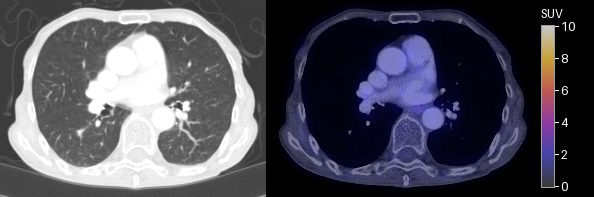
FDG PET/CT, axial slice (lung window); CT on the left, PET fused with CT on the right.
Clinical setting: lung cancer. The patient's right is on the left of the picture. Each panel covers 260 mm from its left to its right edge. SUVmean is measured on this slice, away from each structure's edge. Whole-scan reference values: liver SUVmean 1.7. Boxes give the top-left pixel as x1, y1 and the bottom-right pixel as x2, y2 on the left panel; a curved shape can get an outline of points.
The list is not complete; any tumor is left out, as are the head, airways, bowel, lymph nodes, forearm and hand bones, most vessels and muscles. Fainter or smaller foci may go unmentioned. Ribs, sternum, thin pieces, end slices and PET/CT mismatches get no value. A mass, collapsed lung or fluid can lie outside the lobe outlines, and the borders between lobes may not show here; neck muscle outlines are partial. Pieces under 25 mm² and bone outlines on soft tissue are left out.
Thoracic level.
Anatomy and uptake:
Left lower lobe: x1=157 y1=93 x2=235 y2=165; SUVmean 0.4, well below the liver
Right lower lobe: x1=37 y1=106 x2=130 y2=166; SUVmean 0.4, well below the liver
Right middle lobe: x1=31 y1=61 x2=96 y2=117; SUVmean 0.3, well below the liver
Left upper lobe: x1=139 y1=21 x2=235 y2=101; SUVmean 0.3, well below the liver
Right upper lobe: x1=34 y1=19 x2=138 y2=72; SUVmean 0.3, well below the liver
Left atrium: x1=127 y1=75 x2=158 y2=101; SUVmean 1.6, similar to the liver
Aorta: x1=108 y1=47 x2=135 y2=74 and x1=151 y1=107 x2=173 y2=129; SUVmean 1.5, similar to the liver
Pulmonary artery: x1=134 y1=36 x2=161 y2=66 and x1=93 y1=95 x2=110 y2=108; SUVmean 1.6, similar to the liver
Left deep back muscles: x1=142 y1=170 x2=164 y2=183
Right deep back muscles: x1=107 y1=169 x2=130 y2=183
Left scapula: x1=219 y1=128 x2=248 y2=162
Right scapula: x1=18 y1=133 x2=51 y2=164
Sternum: x1=119 y1=13 x2=149 y2=23
Vertebrae (parts of two levels): x1=122 y1=116 x2=153 y2=154 and x1=105 y1=158 x2=166 y2=175 and x1=133 y1=175 x2=138 y2=185; SUVmean 1.1
Right ribs: x1=28 y1=59 x2=35 y2=78 and x1=28 y1=104 x2=35 y2=121 and x1=39 y1=136 x2=47 y2=154 and x1=57 y1=161 x2=70 y2=174 and x1=81 y1=164 x2=101 y2=174
Left ribs: x1=227 y1=55 x2=235 y2=68 and x1=236 y1=86 x2=241 y2=97 and x1=231 y1=107 x2=238 y2=121 and x1=217 y1=135 x2=229 y2=155 and x1=179 y1=167 x2=204 y2=174